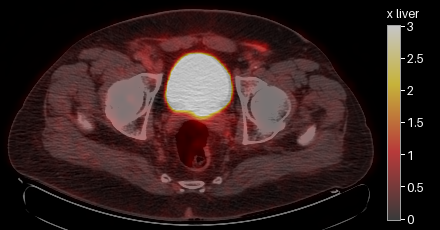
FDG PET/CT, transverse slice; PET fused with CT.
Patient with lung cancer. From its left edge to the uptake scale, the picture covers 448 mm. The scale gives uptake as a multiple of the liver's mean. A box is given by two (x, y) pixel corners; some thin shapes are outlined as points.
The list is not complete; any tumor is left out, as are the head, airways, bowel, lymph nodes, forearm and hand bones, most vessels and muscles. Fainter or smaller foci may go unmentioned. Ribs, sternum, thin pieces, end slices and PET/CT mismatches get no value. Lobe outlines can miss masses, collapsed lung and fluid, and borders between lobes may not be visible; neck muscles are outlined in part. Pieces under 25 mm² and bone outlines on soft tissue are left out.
The slice passes through the pelvis.
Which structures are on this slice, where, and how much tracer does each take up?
Urinary bladder, (166, 53)-(228, 106), peak over 3 x liver, where the scale ends. The left external iliac or femoral artery is at (251, 61)-(261, 68). Right external iliac or femoral artery: (134, 53)-(143, 60). The left external iliac or femoral vein is at (244, 67)-(252, 75). Right external iliac or femoral vein at (142, 58)-(152, 69). Left gluteus maximus, (220, 136)-(339, 193), mean uptake 0.2 times the liver's. The right gluteus maximus is at outline (54, 123) (71, 129) (98, 145) (140, 159) (156, 176) (163, 189) (151, 191) (105, 170) (56, 155) (47, 144) (48, 131), mean uptake 0.3 times the liver's. Right gluteus medius (47, 81)-(80, 129): mean uptake 0.3 times the liver's. The left gluteus minimus is at (295, 96)-(313, 124). Right gluteus minimus: (81, 98)-(98, 115). Left iliopsoas, (257, 62)-(297, 82), mean uptake 0.3 times the liver's. The right iliopsoas is at (99, 51)-(138, 74), mean uptake 0.3 times the liver's. The left hip bone around the acetabulum is at (236, 76)-(284, 144), mean uptake 0.3 times the liver's. Right ilium and acetabulum, (107, 73)-(161, 139), mean uptake 0.3 times the liver's. The sacrum is at (179, 181)-(203, 191) and (161, 175)-(170, 182) and (213, 177)-(221, 183). The left femur is at (251, 86)-(290, 124) and (300, 129)-(313, 143), mean uptake 0.1 times the liver's. Right femur, (105, 80)-(141, 115) and (79, 118)-(89, 127), mean uptake 0.2 times the liver's.
Increased uptake in or close to the urinary bladder lies at (166, 53)-(231, 117); peak over 3 x liver, where the scale ends.